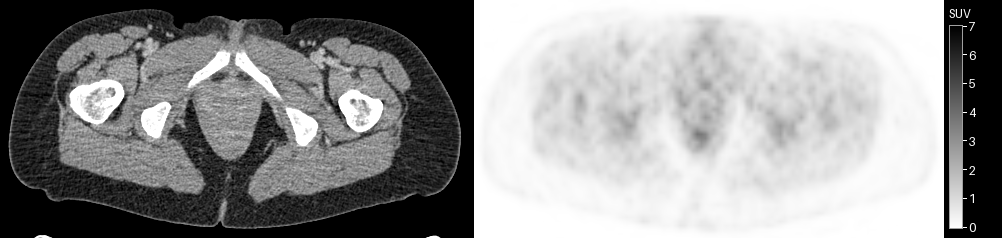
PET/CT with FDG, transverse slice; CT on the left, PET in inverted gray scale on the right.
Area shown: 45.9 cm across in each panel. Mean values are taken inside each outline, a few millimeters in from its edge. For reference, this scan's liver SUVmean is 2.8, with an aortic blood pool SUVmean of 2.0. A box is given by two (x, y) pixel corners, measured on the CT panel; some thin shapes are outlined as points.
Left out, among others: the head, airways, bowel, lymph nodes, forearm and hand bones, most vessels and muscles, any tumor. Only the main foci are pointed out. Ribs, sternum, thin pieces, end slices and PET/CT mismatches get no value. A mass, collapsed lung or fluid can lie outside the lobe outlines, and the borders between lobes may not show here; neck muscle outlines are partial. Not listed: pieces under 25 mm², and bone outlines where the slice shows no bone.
The slice passes through the pelvis.
Left gluteus maximus, (253, 133)-(395, 199), SUVmean 0.8. The right gluteus maximus is at (64, 120)-(200, 190), SUVmean 0.8. Left iliopsoas (330, 70)-(352, 90): SUVmean 1.1. The right iliopsoas is at (111, 56)-(135, 79), SUVmean 1.2. The left ischium is at (284, 105)-(317, 145), SUVmean 2.1. Left pubic bone, outline (241, 48) (252, 64) (269, 79) (280, 101) (268, 95) (249, 73) (236, 64) (236, 51), SUVmean 1.6. Right ischium, (141, 102)-(171, 138), SUVmean 2.2. Right pubic bone, outline (221, 50) (229, 53) (227, 64) (192, 87) (187, 87) (193, 76), SUVmean 1.6. The left femur is at (338, 90)-(383, 132), SUVmean 1.4. The right femur is at (70, 79)-(123, 124), SUVmean 1.3.